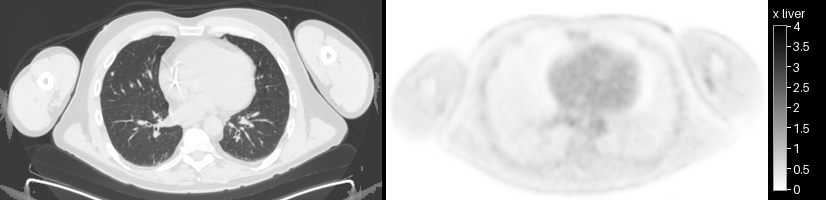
PET/CT with FDG, axial view (lung window); left: CT; right: PET, darker meaning more uptake.
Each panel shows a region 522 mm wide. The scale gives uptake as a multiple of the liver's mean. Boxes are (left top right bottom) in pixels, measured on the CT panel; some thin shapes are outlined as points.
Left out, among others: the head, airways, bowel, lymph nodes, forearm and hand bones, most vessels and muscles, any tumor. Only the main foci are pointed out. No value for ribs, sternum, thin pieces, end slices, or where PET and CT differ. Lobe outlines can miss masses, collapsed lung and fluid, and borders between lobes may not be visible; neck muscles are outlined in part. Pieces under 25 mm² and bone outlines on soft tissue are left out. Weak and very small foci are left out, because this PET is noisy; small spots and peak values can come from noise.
Chest.
Anatomy and uptake:
- Left lower lobe: (219 99 288 161); mean uptake 0.3 times the liver's
- Right lower lobe: (102 102 182 167); mean uptake 0.3 times the liver's
- Right middle lobe: (100 36 174 109); mean uptake 0.2 times the liver's
- Left upper lobe: outline 226,34 251,39 269,51 282,72 287,88 287,101 262,98 251,102 255,92 255,66 252,59 240,48 227,41 226,38 220,38; mean uptake 0.2 times the liver's
- Myocardium: outline 230,52 242,52 248,55 253,67 251,96 242,107 234,110 224,109 221,104 230,104 242,97 247,82 243,60 233,57 214,75 201,77 215,61; mean uptake 0.8 times the liver's
- Left atrium: (176 90 219 118); mean uptake 0.9 times the liver's
- Right atrium: (159 65 192 99); mean uptake 0.9 times the liver's
- Left ventricle: (199 58 246 103); mean uptake 1.1 times the liver's
- Right ventricle: (177 41 230 77); mean uptake 0.9 times the liver's
- Aorta: (203 116 221 135); mean uptake 1.1 times the liver's
- Left deep back muscles: (203 163 238 179); mean uptake 0.4 times the liver's
- Right deep back muscles: (162 165 194 180); mean uptake 0.4 times the liver's
- Left humerus: (321 46 335 64); mean uptake 0.4 times the liver's
- Right humerus: (37 72 52 89); mean uptake 0.2 times the liver's
- Sternum: (179 26 203 34)
- Vertebrae (parts of two levels): (184 129 210 152) and (205 154 210 157) and (184 156 192 159) and (184 157 212 170); mean uptake 0.7 times the liver's
- Right ribs: (105 52 115 66) and (94 79 100 94) and (95 110 102 124) and (106 143 129 169) and (156 148 184 170)
- Left ribs: (277 57 287 74) and (290 90 296 105) and (287 119 294 135) and outline 278,148 279,153 270,164 260,169 252,169 260,167 264,161 270,157